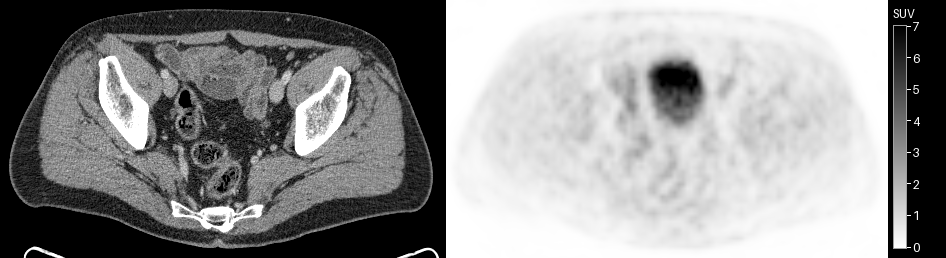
PET/CT with FDG, axial view; left: CT; right: PET, darker meaning more uptake.
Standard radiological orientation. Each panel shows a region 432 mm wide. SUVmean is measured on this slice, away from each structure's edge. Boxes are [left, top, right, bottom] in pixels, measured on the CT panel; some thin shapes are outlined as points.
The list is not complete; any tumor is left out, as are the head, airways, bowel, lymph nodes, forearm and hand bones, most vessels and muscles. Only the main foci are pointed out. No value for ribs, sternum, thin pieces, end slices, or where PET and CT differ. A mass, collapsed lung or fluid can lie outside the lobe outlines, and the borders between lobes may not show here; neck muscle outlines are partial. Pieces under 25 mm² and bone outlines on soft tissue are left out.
Pelvic level.
The left external iliac artery is at [281, 68, 293, 82]. The right external iliac artery is at [160, 68, 168, 78]. The left external iliac vein is at [269, 79, 285, 102]. The right external iliac vein is at [163, 76, 177, 96]. Left gluteus maximus, [261, 159, 399, 226], SUVmean 0.6. Right gluteus maximus, outline 46,140 108,160 147,182 168,205 170,221 161,221 127,199 105,190 54,178 43,161 41,145, SUVmean 0.7. The left gluteus medius is at [318, 85, 399, 164], SUVmean 0.9. Right gluteus medius [43, 63, 111, 152]: SUVmean 0.9. Left gluteus minimus, outline 362,74 367,74 374,83 367,115 353,132 326,147 354,109 355,85, SUVmean 1.1. Right gluteus minimus outline 83,57 90,57 94,62 97,104 113,123 120,139 98,126 78,98 78,71: SUVmean 0.9. The left iliopsoas is at [288, 48, 354, 101], SUVmean 0.7. The right iliopsoas is at [103, 40, 159, 99], SUVmean 0.8. The left ilium is at [295, 67, 350, 155], SUVmean 1.3. The right ilium is at [100, 56, 148, 149], SUVmean 1.2. The sacrum is at [172, 202, 262, 232], SUVmean 1.0.
There is also increased uptake at [207, 65, 253, 105] (peak above SUV 7, the top of the scale).